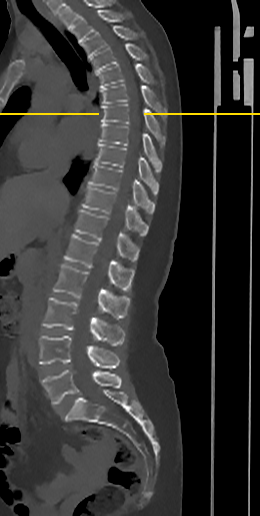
Sagittal CT along the spine; the yellow line, broken over the vertebra, marks the level of the next picture.
The line crosses the T7 vertebral body.
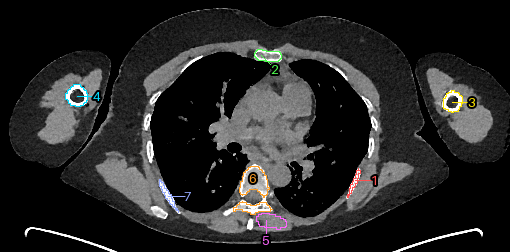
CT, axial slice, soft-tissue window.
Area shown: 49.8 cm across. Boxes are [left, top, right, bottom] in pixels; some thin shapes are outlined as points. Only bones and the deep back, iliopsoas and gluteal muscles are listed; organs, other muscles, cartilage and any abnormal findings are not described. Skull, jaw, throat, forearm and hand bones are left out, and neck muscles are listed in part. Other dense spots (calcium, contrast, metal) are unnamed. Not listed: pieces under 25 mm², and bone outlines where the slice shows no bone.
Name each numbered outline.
1: left 7th rib
2: sternum
3: left humerus
4: right humerus
5: left deep back muscles
6: T7 vertebra
7: right 7th rib
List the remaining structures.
Part of T6: [247, 219, 252, 229]
Left 3rd rib: [329, 64, 347, 80]
Left 4th rib: [361, 96, 372, 109]
Left 5th rib: [370, 116, 377, 129]
Left 6th rib: [369, 137, 374, 156]
Right 3rd rib: [182, 56, 201, 70]
Right 4th rib: [150, 91, 160, 103]
Right 5th rib: [144, 113, 151, 129]
Right 6th rib: [147, 141, 152, 161]
Right scapula: [153, 207, 166, 217]
Right deep back muscles: [218, 211, 246, 227]